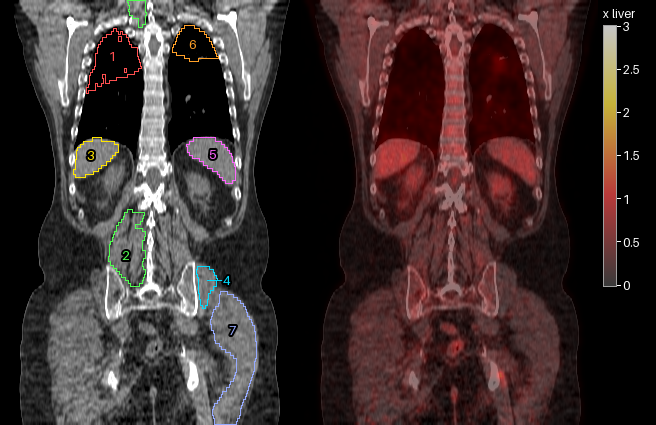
PET/CT with FDG, coronal view; left: CT; right: fused PET/CT.
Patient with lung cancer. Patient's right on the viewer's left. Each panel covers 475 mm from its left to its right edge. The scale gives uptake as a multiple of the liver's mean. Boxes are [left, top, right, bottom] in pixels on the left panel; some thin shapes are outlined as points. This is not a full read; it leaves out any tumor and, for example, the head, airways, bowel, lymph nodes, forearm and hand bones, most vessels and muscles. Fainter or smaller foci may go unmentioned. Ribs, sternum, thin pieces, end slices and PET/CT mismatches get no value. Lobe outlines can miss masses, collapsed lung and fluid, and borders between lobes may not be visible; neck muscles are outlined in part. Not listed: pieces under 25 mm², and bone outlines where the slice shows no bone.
The plane lies in the back part of the trunk.
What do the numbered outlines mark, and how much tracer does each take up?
1: right upper lobe, mean uptake 0.3 times the liver's
2: right deep back muscles, mean uptake 0.3 times the liver's
3: liver, mean uptake on this slice 1.0 times the whole liver's mean
4: left gluteus medius, mean uptake 0.2 times the liver's
5: spleen, mean uptake 0.8 times the liver's
6: left upper lobe, mean uptake 0.3 times the liver's
7: left gluteus maximus, mean uptake 0.3 times the liver's
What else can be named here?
Left kidney: [187, 175, 210, 196]
Right kidney: [103, 166, 123, 193]
Left lower lobe: [168, 53, 232, 152]; mean uptake 0.4 times the liver's
Right lower lobe: [75, 69, 142, 155]; mean uptake 0.4 times the liver's
Left deep back muscles: [155, 212, 191, 283] and [154, 0, 172, 24]; mean uptake 0.4 times the liver's
Right gluteus maximus: [49, 287, 101, 424]; mean uptake 0.3 times the liver's
Right gluteus medius: [91, 269, 104, 296]; mean uptake 0.3 times the liver's
Left ilium: [177, 262, 197, 315]; mean uptake 0.5 times the liver's
Left hip bone: [181, 347, 197, 390]
Right ilium: [105, 266, 123, 318]; mean uptake 0.5 times the liver's
Right ischium: [108, 372, 117, 390]
Sacrum: [119, 281, 182, 315]; mean uptake 0.4 times the liver's
Left scapula: outline 230,9 234,9 234,11 235,12 235,15 236,16 235,27 236,28 236,33 237,34 237,40 238,41 238,43 239,44 240,49 242,53 242,55 243,56 243,61 244,62 244,71 245,72 248,72 248,74 249,75 249,96 248,97 248,99 245,99 245,97 244,96 244,81 242,80 242,62 241,61 241,56 239,52 238,41 237,40 237,37 236,36 235,31 233,30 233,28 231,27 231,25 230,24 228,24 228,22 227,21 222,21 222,19 221,18 218,18 218,16 226,16 227,15 227,12 229,12 230,11; mean uptake 0.4 times the liver's
Right scapula: outline 68,16 71,16 71,18 72,19 75,19 75,21 76,22 86,22 86,24 81,24 80,25 80,27 76,27 75,28 75,30 73,31 73,33 71,34 71,36 70,37 70,40 68,41 68,52 67,53 67,77 66,78 66,83 67,84 67,86 66,87 66,96 67,97 68,102 67,103 67,105 63,105 63,103 61,102 61,97 60,96 60,91 59,90 59,81 63,81 65,77 65,66 66,65 66,56 67,55 67,44 69,40 69,31 67,27 67,19 68,18; mean uptake 0.6 times the liver's
Vertebrae (parts of 17 levels): [148, 3, 152, 8] and [148, 12, 153, 21] and [130, 16, 137, 24] and [144, 25, 161, 33] and [136, 31, 149, 40] and [157, 31, 169, 40] and [143, 41, 162, 65] and [144, 62, 161, 77] and [144, 78, 162, 93] and [143, 94, 163, 108] and [142, 109, 164, 121] and [140, 122, 164, 140] and [139, 141, 165, 158] and [142, 162, 166, 174] and outline 143,181 147,184 151,194 157,193 162,181 164,193 169,191 169,196 165,196 162,193 159,197 158,211 155,208 153,199 150,200 146,208 143,208 145,197 142,193 134,193 135,187 139,187 and [138, 200, 142, 208] and [160, 203, 165, 211] and [146, 209, 154, 227] and [147, 231, 153, 249] and [147, 253, 153, 268] and [147, 269, 152, 280]; mean uptake 0.7 times the liver's
Right ribs: outline 121,16 126,16 126,21 124,21 123,24 112,24 111,27 105,27 104,30 99,30 98,33 94,33 98,25 104,25 105,22 112,22 113,19 120,19 and [126, 28, 134, 36] and [84, 44, 93, 52] and [139, 44, 144, 55] and [82, 59, 90, 68] and [78, 75, 85, 83] and [78, 91, 84, 99] and [75, 106, 81, 118] and [72, 128, 77, 140] and [69, 153, 74, 165] and [138, 162, 140, 171] and [69, 184, 74, 193] and [78, 209, 82, 218]
Left ribs: outline 177,16 190,16 191,19 199,19 200,22 207,22 212,30 209,30 208,27 203,27 202,24 195,24 194,21 180,21 and [171, 28, 177, 33] and [214, 37, 223, 49] and [162, 44, 169, 52] and [219, 53, 227, 65] and [224, 72, 232, 80] and [226, 87, 233, 99] and [230, 106, 235, 118] and [233, 128, 239, 140] and [236, 156, 240, 168] and [168, 162, 171, 171] and [236, 187, 240, 199] and [227, 219, 230, 224]